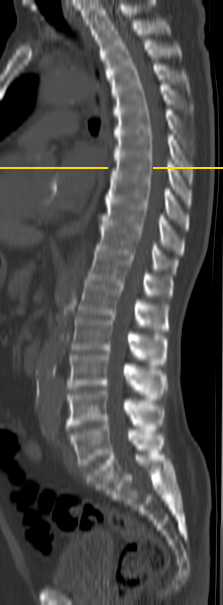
Sagittal CT along the spine; the yellow line, broken over the vertebra, marks the level of the next picture.
The slice is at T8.
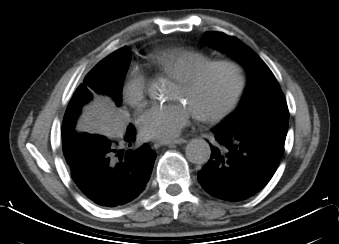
CT, axial slice, soft-tissue window.
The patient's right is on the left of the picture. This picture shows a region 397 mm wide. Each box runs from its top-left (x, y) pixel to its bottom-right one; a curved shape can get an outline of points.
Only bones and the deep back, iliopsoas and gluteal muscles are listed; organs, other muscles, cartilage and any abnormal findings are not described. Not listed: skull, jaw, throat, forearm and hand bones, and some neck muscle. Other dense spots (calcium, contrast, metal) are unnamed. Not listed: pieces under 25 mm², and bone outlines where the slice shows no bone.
| Structure | Location |
|---|---|
| part of T7 | (173, 204) to (177, 217) |
| T8 vertebra | (144, 153) to (199, 209) |
| left 5th rib | (263, 56) to (281, 80) |
| left 6th rib | (287, 94) to (294, 114) |
| left 7th rib | (285, 130) to (293, 152) |
| left 8th rib | outline (282, 165) (283, 170) (279, 178) (265, 196) (254, 205) (244, 206) (261, 193) |
| right 5th rib | outline (77, 71) (80, 72) (79, 76) (68, 99) (63, 103) (62, 100) (66, 87) |
| right 6th rib | (51, 121) to (59, 148) |
| right 7th rib | (56, 160) to (69, 185) |
| right 8th rib | outline (80, 198) (101, 210) (123, 211) (124, 213) (111, 217) (95, 215) (79, 202) |
| sternum | (160, 19) to (192, 33) |
| right scapula | (27, 144) to (49, 170) |
| left deep back muscles | (180, 204) to (218, 220) |
| right deep back muscles | (136, 204) to (171, 220) |